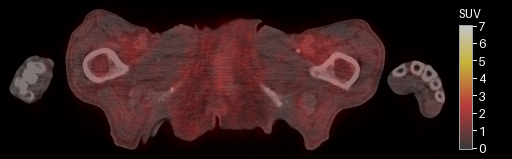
[18F]FDG PET/CT, transverse slice; PET fused with CT.
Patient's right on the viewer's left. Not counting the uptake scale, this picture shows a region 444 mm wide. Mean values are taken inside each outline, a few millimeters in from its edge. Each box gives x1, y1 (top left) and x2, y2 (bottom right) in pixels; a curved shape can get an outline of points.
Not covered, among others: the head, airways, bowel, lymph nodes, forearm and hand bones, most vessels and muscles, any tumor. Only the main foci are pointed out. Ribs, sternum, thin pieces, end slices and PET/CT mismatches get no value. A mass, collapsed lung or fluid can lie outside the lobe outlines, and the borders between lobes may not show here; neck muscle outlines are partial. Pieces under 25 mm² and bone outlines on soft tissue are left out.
The slice passes through the pelvis.
Outlined structures:
- Left gluteus maximus: x1=309 y1=96 x2=351 y2=132; SUVmean 1.0
- Right gluteus maximus: x1=93 y1=89 x2=141 y2=132; SUVmean 0.9
- Left inferior pubic (ischiopubic) ramus and ischium: x1=261 y1=85 x2=281 y2=105
- Right ischium: x1=161 y1=88 x2=172 y2=99
- Left femur: x1=309 y1=52 x2=359 y2=88; SUVmean 1.1
- Right femur: x1=83 y1=48 x2=129 y2=82; SUVmean 1.0